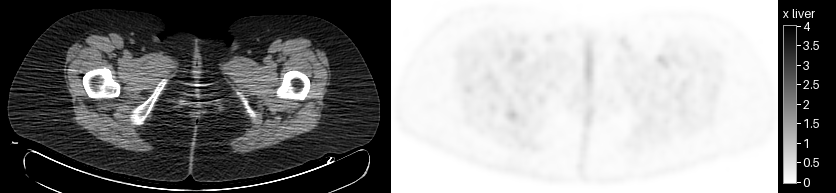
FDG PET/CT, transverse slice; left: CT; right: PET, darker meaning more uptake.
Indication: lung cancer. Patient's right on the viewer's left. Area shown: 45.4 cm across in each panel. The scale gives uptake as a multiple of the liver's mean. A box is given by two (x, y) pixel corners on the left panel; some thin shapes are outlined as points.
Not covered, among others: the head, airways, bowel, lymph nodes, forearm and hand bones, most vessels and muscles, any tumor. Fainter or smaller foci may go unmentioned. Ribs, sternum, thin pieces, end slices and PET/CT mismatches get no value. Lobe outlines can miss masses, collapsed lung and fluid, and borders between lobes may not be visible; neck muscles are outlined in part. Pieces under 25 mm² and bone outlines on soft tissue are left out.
Pelvic level.
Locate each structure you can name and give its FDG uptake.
Outlined structures:
- Left gluteus maximus: (232, 107)-(318, 152); about 0.2 x liver
- Right gluteus maximus: (75, 106)-(148, 150); about 0.3 x liver
- Left ischiopubic ramus and ischium: (238, 92)-(255, 118)
- Right ischiopubic ramus and ischium: outline (163, 80) (166, 82) (143, 122) (133, 124) (130, 118) (132, 112) (152, 95); about 0.3 x liver
- Left femur: (277, 71)-(309, 99); about 0.3 x liver
- Right femur: (83, 68)-(119, 98); about 0.4 x liver